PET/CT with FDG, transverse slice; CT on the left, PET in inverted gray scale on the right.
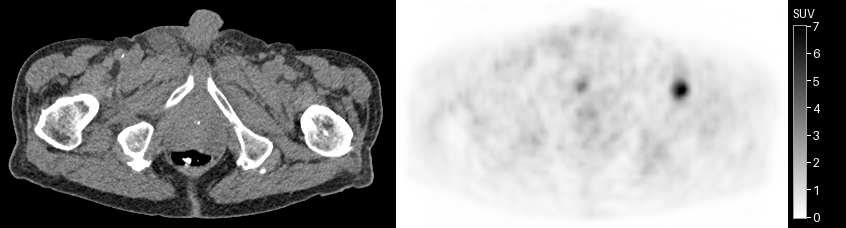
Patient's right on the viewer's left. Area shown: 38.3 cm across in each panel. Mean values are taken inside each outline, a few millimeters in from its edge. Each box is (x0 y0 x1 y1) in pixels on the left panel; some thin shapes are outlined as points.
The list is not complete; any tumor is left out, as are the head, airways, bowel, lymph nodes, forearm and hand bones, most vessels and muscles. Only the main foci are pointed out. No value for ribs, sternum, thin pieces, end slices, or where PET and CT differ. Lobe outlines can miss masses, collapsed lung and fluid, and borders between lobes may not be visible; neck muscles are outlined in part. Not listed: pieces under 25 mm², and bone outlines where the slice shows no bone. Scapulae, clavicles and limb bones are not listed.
The slice passes through the pelvis.
[{"structure": "left gluteus maximus", "location": "(212 162 347 202)", "uptake": "SUVmean 0.6"}, {"structure": "right gluteus maximus", "location": "(32 150 171 198)", "uptake": "SUVmean 0.5"}, {"structure": "left iliopsoas", "location": "(294 85 317 105)", "uptake": "SUVmean 1.0"}, {"structure": "right iliopsoas", "location": "(80 65 108 90)", "uptake": "SUVmean 0.8"}, {"structure": "left hip bone", "location": "outline 206,77 213,80 239,121 271,143 270,153 256,169 243,169 238,164 240,142 209,93", "uptake": "SUVmean 1.4"}, {"structure": "right hip bone", "location": "(118 122 153 170) and outline 189,76 193,77 193,85 190,90 176,104 164,108 175,89 185,83", "uptake": "SUVmean 1.4"}]
There is increased uptake at (277 82 291 98) (peak above SUV 7, the top of the scale).